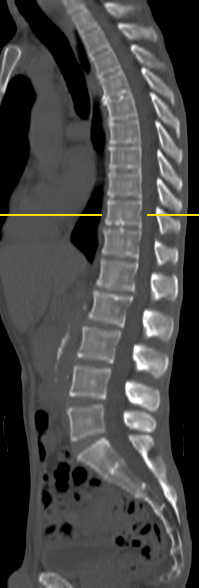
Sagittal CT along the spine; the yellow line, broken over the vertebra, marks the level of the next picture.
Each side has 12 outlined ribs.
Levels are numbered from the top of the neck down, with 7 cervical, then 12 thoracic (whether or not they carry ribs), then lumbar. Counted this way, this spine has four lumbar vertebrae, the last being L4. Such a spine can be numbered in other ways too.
Level: T10.
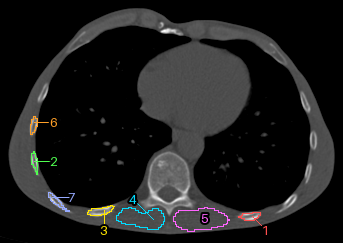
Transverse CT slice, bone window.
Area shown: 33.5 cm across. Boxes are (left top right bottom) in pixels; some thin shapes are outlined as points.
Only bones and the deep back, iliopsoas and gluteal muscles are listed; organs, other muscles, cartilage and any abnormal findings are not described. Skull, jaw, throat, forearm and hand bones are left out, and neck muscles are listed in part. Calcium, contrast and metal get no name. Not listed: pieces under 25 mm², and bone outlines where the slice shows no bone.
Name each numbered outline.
1: left rib 10
2: right rib 8
3: right rib 10
4: right paraspinal muscles
5: left paraspinal muscles
6: right rib 7
7: right rib 9
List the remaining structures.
T10: (142 151 192 215)
Left rib 5: (265 44 284 63)
Left rib 6: (301 91 309 112)
Left rib 7: (310 130 317 149)
Left rib 8: (305 164 311 183)
Left rib 9: (278 193 297 212)
Right rib 5: (68 39 80 50)
Right rib 6: (38 82 47 101)